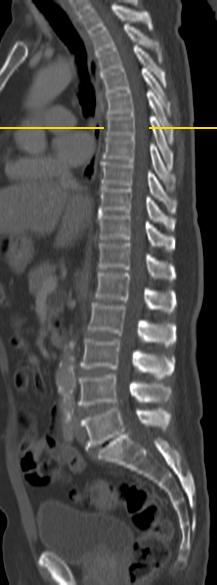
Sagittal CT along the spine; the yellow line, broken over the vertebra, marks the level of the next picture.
The slice is at T7.
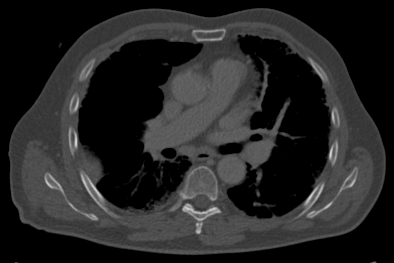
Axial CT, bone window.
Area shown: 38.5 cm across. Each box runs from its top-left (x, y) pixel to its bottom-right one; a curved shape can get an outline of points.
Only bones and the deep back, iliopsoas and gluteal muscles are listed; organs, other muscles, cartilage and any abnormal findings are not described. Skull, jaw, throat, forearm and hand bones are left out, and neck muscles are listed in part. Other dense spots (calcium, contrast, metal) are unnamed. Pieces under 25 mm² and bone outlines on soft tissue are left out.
The part of T6 is at (195, 222) to (202, 233). The T7 vertebra is at (183, 166) to (217, 201) and (181, 206) to (220, 219). Left 4th rib: (309, 59) to (328, 82). Left 5th rib: (332, 108) to (339, 127). Left 6th rib: (329, 142) to (337, 165). Left 7th rib: (295, 183) to (324, 218). Right 4th rib at (80, 60) to (94, 81). Right 5th rib at (69, 94) to (77, 113). Right 6th rib: (69, 128) to (76, 155). Right 7th rib: outline (81, 173) (85, 174) (93, 183) (97, 192) (105, 200) (103, 204) (112, 213) (119, 216) (109, 215) (92, 198) (81, 179). Right 8th rib at (170, 195) to (182, 209). Sternum: (192, 29) to (225, 40). Left scapula: outline (355, 168) (357, 175) (354, 183) (343, 189) (327, 208) (312, 217) (307, 216) (309, 211) (320, 209) (326, 205) (337, 194) (344, 180). Right scapula at outline (46, 173) (49, 173) (59, 183) (67, 199) (78, 210) (93, 214) (97, 219) (91, 219) (75, 210) (59, 190) (49, 187) (44, 178). Left deep back muscles: (204, 217) to (239, 239). Right deep back muscles at (154, 214) to (193, 235).